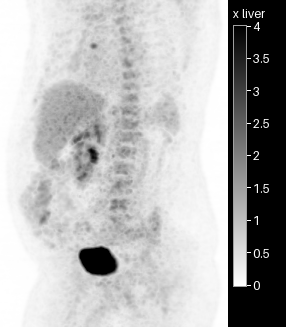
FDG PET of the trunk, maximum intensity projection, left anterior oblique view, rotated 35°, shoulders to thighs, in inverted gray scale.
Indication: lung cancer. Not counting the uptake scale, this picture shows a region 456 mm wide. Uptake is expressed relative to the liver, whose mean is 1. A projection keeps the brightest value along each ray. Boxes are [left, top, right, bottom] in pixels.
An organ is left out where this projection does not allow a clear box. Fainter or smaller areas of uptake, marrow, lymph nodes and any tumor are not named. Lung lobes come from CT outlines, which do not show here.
[{"structure": "liver", "location": "[31, 81, 117, 171]", "uptake": "projected value about 1.3 x the liver's mean"}, {"structure": "spleen", "location": "[132, 91, 182, 137]", "uptake": "projected value about 0.8 x the liver's mean"}, {"structure": "right kidney", "location": "[66, 115, 112, 192]", "uptake": "peak over 4 x liver, where the scale ends"}, {"structure": "urinary bladder", "location": "[76, 245, 121, 279]", "uptake": "peak over 4 x liver, where the scale ends"}]
Focal uptake in the right lung field, in or next to the right upper lobe, at [89, 44, 98, 49]: peak uptake 2.4 times the liver's mean.